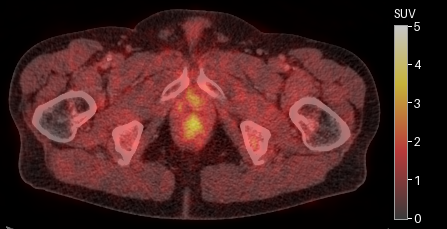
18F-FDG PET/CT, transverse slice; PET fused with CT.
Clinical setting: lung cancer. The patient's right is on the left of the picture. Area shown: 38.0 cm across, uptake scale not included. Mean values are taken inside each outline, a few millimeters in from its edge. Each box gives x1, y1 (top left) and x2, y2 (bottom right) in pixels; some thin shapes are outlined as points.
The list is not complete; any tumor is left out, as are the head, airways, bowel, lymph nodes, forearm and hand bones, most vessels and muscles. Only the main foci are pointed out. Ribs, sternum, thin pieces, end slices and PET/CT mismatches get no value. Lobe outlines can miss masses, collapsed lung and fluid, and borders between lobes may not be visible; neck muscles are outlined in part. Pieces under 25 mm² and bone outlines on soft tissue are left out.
The slice passes through the pelvis.
Anatomy and uptake:
- Left gluteus maximus: x1=203 y1=157 x2=335 y2=202; mean SUV 0.8
- Right gluteus maximus: x1=45 y1=147 x2=172 y2=199; mean SUV 0.9
- Left iliopsoas muscle: x1=290 y1=70 x2=313 y2=96; mean SUV 1.2
- Right iliopsoas muscle: x1=77 y1=67 x2=99 y2=91; mean SUV 1.1
- Left ischium: x1=240 y1=120 x2=270 y2=165; mean SUV 1.6
- Left pubis: x1=197 y1=67 x2=225 y2=103; mean SUV 1.6
- Right ischium: x1=112 y1=121 x2=142 y2=163; mean SUV 1.5
- Right pubis: x1=159 y1=67 x2=188 y2=103; mean SUV 1.2
- Left femur: x1=289 y1=97 x2=349 y2=150; mean SUV 0.8
- Right femur: x1=32 y1=90 x2=96 y2=142; mean SUV 0.7